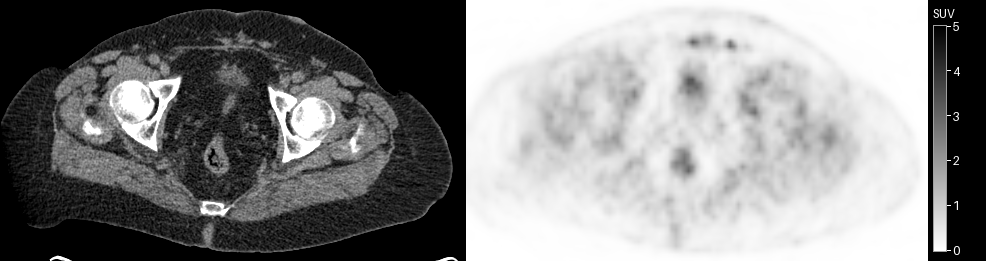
18F-FDG PET/CT, axial slice; left: CT; right: PET, darker meaning more uptake.
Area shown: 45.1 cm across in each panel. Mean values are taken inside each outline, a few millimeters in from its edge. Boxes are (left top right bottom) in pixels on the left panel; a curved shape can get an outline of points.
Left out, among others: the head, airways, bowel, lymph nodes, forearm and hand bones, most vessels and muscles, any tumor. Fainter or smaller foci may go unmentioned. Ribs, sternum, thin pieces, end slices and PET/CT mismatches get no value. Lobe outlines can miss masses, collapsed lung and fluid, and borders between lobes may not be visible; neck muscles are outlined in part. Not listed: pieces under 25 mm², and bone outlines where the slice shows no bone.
Pelvis.
Outlined structures:
Urinary bladder: (219 67 247 85); peak SUV 3.2 in this picture
Left femoral artery: (292 71 305 82)
Right femoral artery: (149 54 159 64)
Left external iliac or femoral vein: (280 75 290 87)
Right external iliac or femoral vein: (158 62 170 74)
Left gluteus maximus: (237 154 384 219); SUVmean 0.8
Right gluteus maximus: (55 138 188 211); SUVmean 0.7
Left gluteus medius: (348 154 357 157)
Right gluteus medius: (60 100 91 137); SUVmean 1.0
Left iliopsoas: (297 77 339 99); SUVmean 1.1
Right iliopsoas: (115 57 153 77); SUVmean 0.9
Left ilium, acetabulum and superior pubic ramus: outline 268,88 296,98 287,112 287,122 291,129 294,128 291,120 298,132 319,140 313,150 283,162 283,131 269,99; SUVmean 1.4
Right ilium, acetabulum and superior pubic ramus: outline 178,77 179,87 160,115 154,150 127,133 123,123 142,117 151,105 151,98 155,101 154,92 150,87 147,90 149,83; SUVmean 1.3
Sacrum: (190 197 238 214); SUVmean 0.7
Left femur: (291 97 335 140) and (349 128 360 151); SUVmean 0.9
Right femur: (109 80 153 123) and (84 119 102 135); SUVmean 0.8